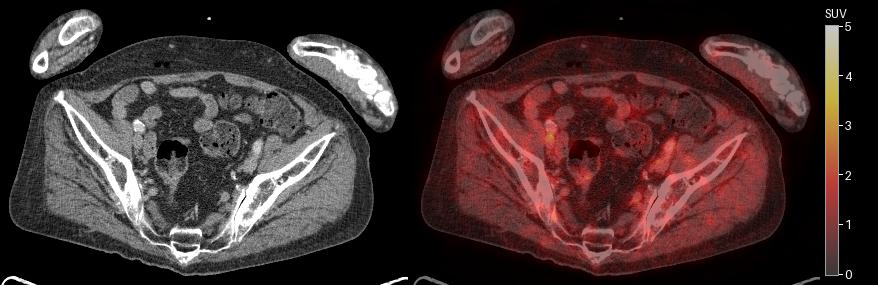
[18F]FDG PET/CT, axial slice; left: CT; right: fused PET/CT.
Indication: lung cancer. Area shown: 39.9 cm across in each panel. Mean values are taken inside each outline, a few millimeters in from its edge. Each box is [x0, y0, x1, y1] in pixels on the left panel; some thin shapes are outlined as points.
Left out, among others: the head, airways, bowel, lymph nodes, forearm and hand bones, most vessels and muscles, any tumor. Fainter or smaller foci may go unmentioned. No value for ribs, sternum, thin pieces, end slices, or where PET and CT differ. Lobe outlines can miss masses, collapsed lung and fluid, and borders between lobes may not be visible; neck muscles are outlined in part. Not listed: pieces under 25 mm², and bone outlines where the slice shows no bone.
Pelvis.
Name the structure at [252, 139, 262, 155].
Left iliac artery.
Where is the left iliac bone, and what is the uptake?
Outline 331,133 334,135 313,167 286,185 242,238 235,238 235,216 252,180 258,174 279,170 311,143; mean SUV 1.2.
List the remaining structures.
Left gluteus maximus: [234, 213, 328, 255]; mean SUV 1.1
Right gluteus maximus: outline 48,174 64,179 104,206 112,216 133,228 144,240 144,246 132,246 52,209 45,193; mean SUV 0.8
Right gluteus minimus: outline 54,111 59,111 67,120 74,135 99,165 102,171 100,175 75,152 68,137 55,122 52,116; mean SUV 1.1
Left gluteus minimus: outline 334,142 342,143 344,150 328,169 310,184 282,196 286,186 307,174; mean SUV 1.3
Sacrum: outline 243,191 244,196 233,217 234,241 224,249 198,252 187,262 182,262 170,247 152,244 140,233 138,216 142,210 145,221 158,237 168,237 172,228 197,228 201,231 201,238 211,242 225,229 234,212 235,200; mean SUV 0.9
Right iliac artery: [134, 120, 144, 132]
Left gluteus medius: [275, 151, 353, 213]; mean SUV 1.1
Right iliac vein: [132, 134, 142, 149]
Right gluteus medius: outline 49,120 59,130 74,158 110,198 95,195 49,167 45,132; mean SUV 0.9
Right iliopsoas muscle: [72, 100, 131, 153]; mean SUV 1.2
Left iliopsoas muscle: [260, 125, 328, 172]; mean SUV 1.1
Left iliac vein: [242, 154, 256, 172]
Right iliac bone: outline 58,93 62,93 62,98 84,117 106,145 130,162 139,191 136,216 128,216 105,170 78,138 65,106 55,99; mean SUV 1.3